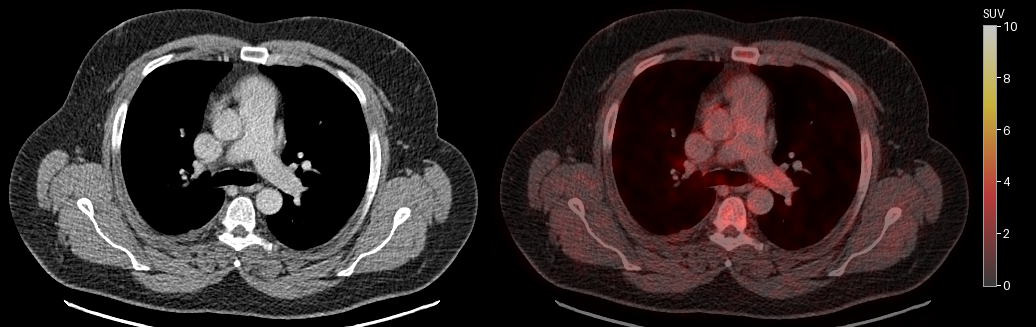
FDG PET/CT, axial view; left: CT; right: fused PET/CT.
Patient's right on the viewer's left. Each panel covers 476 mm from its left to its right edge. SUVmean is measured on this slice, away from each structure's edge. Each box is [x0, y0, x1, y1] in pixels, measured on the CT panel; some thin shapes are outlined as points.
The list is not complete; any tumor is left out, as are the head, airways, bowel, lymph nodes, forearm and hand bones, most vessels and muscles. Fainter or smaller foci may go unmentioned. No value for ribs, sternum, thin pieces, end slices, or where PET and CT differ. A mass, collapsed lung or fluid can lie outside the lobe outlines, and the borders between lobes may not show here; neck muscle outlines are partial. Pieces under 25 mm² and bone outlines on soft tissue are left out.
The slice passes through the chest.
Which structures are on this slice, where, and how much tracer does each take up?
Lower lobe of the left lung, [267, 195, 343, 249], mean SUV 0.7. The upper lobe of the left lung is at [262, 66, 369, 222], mean SUV 0.5. Upper lobe of the right lung [122, 61, 230, 236]: mean SUV 0.6. The aorta is at [213, 109, 241, 140] and [256, 187, 283, 214], mean SUV 1.6. Pulmonary artery [227, 76, 299, 192]: mean SUV 1.7. Left paraspinal muscles, [242, 247, 278, 276], mean SUV 0.8. The right paraspinal muscles are at [196, 244, 232, 271], mean SUV 0.8. The left scapula is at outline 403,207 409,209 409,215 395,228 390,238 376,251 361,257 348,275 339,275 360,255 373,250 389,236 395,214. Right scapula at outline 82,198 90,201 99,230 114,244 129,251 140,264 147,267 146,269 136,269 125,251 113,246 97,231 89,216 78,206 77,203. Sternum at [241, 47, 267, 63]. Vertebra [218, 197, 271, 250]: mean SUV 2.8. Right ribs at [142, 56, 169, 75] and [113, 104, 126, 148]. Left ribs at [339, 73, 364, 103] and [364, 135, 380, 214].